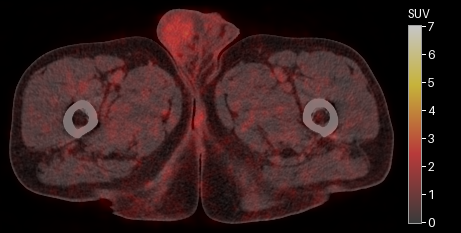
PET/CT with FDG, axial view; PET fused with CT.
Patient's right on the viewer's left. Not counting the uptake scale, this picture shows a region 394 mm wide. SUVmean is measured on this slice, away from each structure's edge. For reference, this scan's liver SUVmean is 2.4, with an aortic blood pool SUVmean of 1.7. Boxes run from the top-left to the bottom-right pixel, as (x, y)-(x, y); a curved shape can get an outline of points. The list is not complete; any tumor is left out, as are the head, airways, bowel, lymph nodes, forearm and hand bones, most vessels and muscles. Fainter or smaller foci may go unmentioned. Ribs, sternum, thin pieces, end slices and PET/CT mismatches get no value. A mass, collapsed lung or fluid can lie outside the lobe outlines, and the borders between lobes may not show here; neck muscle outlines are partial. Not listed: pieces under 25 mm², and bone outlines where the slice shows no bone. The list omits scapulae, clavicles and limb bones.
Upper thighs.
| Structure | Location | Uptake |
|---|---|---|
| left gluteus maximus | (267, 148)-(362, 186) | SUVmean about 0.6 |
| right gluteus maximus | (46, 157)-(114, 183) | SUVmean about 0.6 |